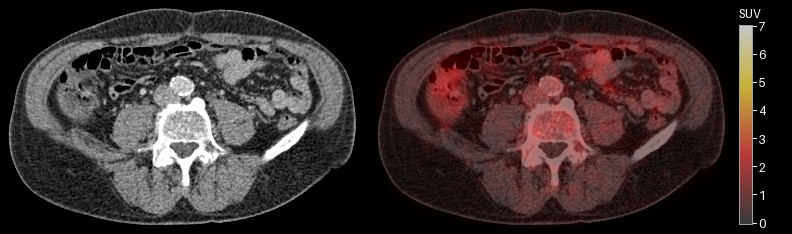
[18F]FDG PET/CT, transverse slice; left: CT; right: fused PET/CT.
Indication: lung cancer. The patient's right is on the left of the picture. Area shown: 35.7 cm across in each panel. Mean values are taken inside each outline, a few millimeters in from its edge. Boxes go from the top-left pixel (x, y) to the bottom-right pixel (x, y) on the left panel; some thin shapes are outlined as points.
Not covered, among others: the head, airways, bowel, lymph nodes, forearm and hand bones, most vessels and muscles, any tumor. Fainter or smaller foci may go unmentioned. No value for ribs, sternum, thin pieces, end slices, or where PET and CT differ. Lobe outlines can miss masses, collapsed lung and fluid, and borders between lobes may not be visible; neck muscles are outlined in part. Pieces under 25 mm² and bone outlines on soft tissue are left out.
Lower abdomen, at the iliac crests.
[{"structure": "left common iliac artery", "location": "(185, 81) to (194, 94)"}, {"structure": "right common iliac artery", "location": "(170, 78) to (183, 94)"}, {"structure": "inferior vena cava", "location": "(155, 86) to (177, 105)", "uptake": "SUVmean 1.3"}, {"structure": "left deep back muscles", "location": "(192, 158) to (254, 209)", "uptake": "SUVmean 0.7"}, {"structure": "right deep back muscles", "location": "(113, 163) to (178, 211)", "uptake": "SUVmean 0.6"}, {"structure": "left psoas", "location": "(212, 100) to (252, 143)", "uptake": "SUVmean 1.1"}, {"structure": "right psoas", "location": "(113, 103) to (154, 146)", "uptake": "SUVmean 0.7"}, {"structure": "left ilium", "location": "outline (306, 120) (308, 126) (305, 131) (289, 148) (278, 152) (271, 159) (261, 160) (266, 150) (271, 149)", "uptake": "SUVmean 0.5"}, {"structure": "vertebrae (parts of two levels)", "location": "outline (193, 101) (203, 104) (212, 139) (224, 152) (214, 160) (205, 159) (203, 154) (196, 156) (188, 169) (188, 185) (184, 185) (181, 166) (174, 156) (165, 154) (155, 165) (151, 149) (138, 149) (151, 146) (158, 140) (162, 112) (169, 106) (191, 106) and (161, 157) to (171, 165)", "uptake": "SUVmean 1.7"}]